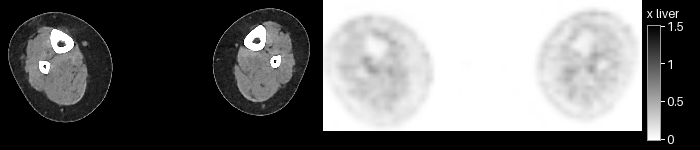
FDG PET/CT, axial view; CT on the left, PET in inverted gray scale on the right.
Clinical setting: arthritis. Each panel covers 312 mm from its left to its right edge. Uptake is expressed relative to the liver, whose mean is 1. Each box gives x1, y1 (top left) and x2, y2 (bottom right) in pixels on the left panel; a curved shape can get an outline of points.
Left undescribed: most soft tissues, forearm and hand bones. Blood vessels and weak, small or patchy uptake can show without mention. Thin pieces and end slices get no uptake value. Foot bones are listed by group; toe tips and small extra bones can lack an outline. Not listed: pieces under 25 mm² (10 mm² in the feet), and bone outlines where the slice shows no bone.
Lower legs.
| Structure | Location | Uptake |
|---|---|---|
| left fibula | x1=271 y1=55 x2=281 y2=68 | - |
| right fibula | x1=39 y1=60 x2=49 y2=73 | - |
| left tibia | x1=245 y1=24 x2=267 y2=51 | mean uptake 0.1 times the liver's |
| right tibia | x1=50 y1=29 x2=74 y2=53 | mean uptake 0.2 times the liver's |